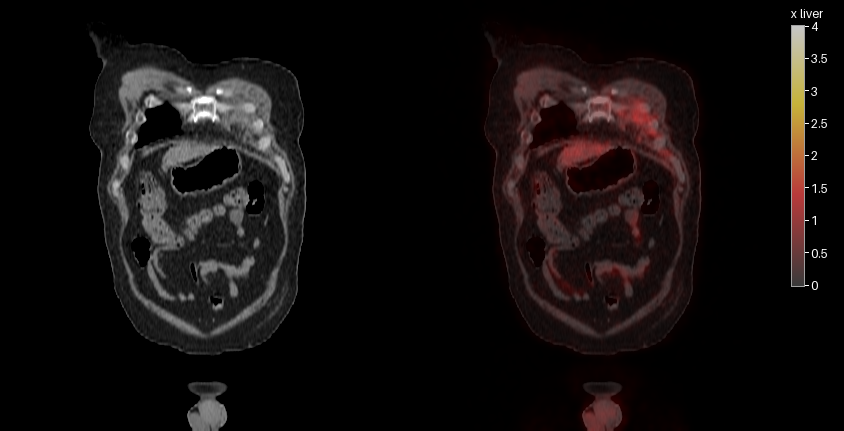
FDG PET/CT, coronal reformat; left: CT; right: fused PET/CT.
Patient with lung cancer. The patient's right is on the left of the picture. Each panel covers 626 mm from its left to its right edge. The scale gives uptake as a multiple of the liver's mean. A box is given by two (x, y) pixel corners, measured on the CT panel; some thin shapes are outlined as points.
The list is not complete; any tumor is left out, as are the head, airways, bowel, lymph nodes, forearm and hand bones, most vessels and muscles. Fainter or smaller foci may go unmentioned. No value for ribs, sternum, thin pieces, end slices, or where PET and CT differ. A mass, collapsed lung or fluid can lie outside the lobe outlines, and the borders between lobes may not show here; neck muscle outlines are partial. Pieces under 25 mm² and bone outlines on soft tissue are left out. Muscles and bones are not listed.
The plane lies in the front part of the trunk.
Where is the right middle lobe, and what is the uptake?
At (136, 106)-(180, 146); mean uptake 0.2 times the liver's.
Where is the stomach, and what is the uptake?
At (170, 147)-(241, 196); mean uptake 0.2 times the liver's.
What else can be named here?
Liver: (162, 144)-(215, 171); here 0.9 times the whole liver's mean